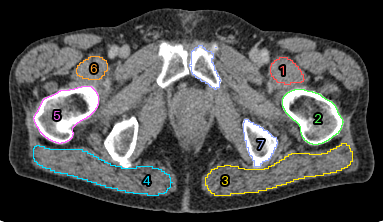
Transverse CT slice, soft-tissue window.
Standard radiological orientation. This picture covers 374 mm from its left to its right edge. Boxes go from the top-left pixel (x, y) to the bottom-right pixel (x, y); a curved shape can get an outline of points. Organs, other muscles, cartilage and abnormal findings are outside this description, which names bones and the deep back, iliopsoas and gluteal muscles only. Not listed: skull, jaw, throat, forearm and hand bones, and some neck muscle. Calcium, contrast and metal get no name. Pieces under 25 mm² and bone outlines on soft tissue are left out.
Pelvic level.
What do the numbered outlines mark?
1: left iliopsoas
2: left femur
3: left gluteus maximus
4: right gluteus maximus
5: right femur
6: right iliopsoas
7: left hip bone
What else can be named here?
Right ischium: (105, 118) to (137, 167)
Right pubic bone: (157, 42) to (187, 87)